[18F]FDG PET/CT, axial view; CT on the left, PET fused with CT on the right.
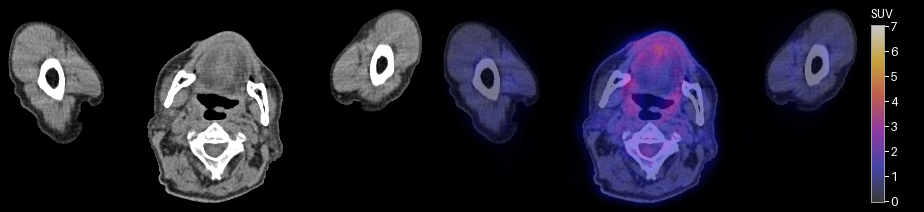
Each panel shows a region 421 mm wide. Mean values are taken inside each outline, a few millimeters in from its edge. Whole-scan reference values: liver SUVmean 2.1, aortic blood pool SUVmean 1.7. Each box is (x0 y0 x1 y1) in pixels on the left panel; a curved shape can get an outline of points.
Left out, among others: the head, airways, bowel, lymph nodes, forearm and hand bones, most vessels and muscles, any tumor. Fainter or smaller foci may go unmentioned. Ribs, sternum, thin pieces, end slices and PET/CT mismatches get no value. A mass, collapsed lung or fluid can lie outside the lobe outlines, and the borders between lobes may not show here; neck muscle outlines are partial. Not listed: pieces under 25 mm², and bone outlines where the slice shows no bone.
Level of the upper cervical spine.
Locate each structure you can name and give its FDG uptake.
On this slice:
Left humerus: (370 43 393 85); mean SUV 0.5
Right humerus: (38 57 64 100); mean SUV 0.4
Cervical vertebra: (188 124 244 179); mean SUV 1.7
A focus of increased uptake lies at the level of the upper neck, over 4 cm in front of the spine, near the midline, at (217 44 230 56); SUV up to 3.4 here.